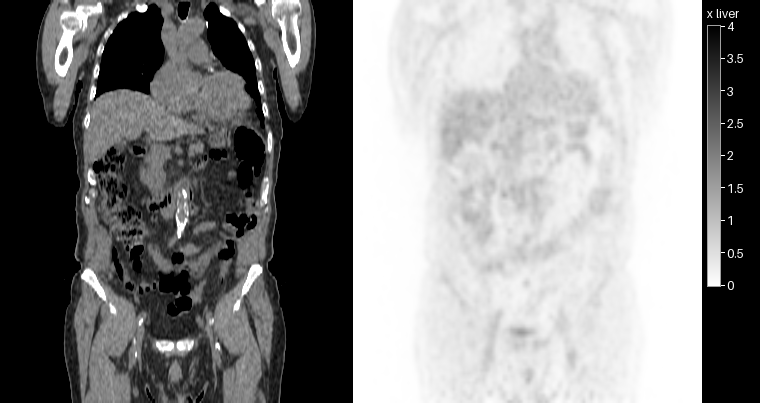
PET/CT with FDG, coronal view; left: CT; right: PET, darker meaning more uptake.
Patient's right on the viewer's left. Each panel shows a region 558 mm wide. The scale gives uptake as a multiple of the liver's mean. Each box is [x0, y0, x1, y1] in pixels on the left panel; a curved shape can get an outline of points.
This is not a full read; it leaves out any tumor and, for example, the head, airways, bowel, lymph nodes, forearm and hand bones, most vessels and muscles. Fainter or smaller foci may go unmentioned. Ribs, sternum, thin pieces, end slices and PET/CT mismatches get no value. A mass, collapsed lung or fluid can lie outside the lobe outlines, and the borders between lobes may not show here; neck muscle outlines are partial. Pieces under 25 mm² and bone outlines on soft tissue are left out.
The plane lies in the middle of the trunk.
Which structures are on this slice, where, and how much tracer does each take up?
Gallbladder at [117, 141, 124, 146]. The liver is at [86, 91, 203, 161], here 1.0 times the whole liver's mean. Right middle lobe [97, 62, 160, 90]: mean uptake 0.3 times the liver's. Left upper lobe outline 210,3 216,6 222,16 232,19 244,37 249,50 249,58 252,59 255,69 256,86 258,87 259,102 263,116 262,121 260,116 257,115 256,100 246,90 246,78 242,74 238,74 237,71 226,68 221,59 213,52 212,44 207,36 207,19 204,15 206,6 209,6: mean uptake 0.2 times the liver's. Right upper lobe, [102, 6, 163, 61], mean uptake 0.2 times the liver's. The pancreas is at [140, 147, 169, 190] and [190, 144, 203, 152], mean uptake 0.8 times the liver's. The stomach is at [207, 128, 232, 146], mean uptake 0.8 times the liver's. Myocardium outline 211,72 230,72 231,75 236,75 242,81 242,86 250,100 250,105 246,109 245,115 235,118 234,121 216,121 215,118 209,118 208,115 202,115 201,111 197,111 192,102 191,94 194,97 198,97 200,102 207,106 208,109 211,109 212,112 216,112 217,116 231,116 232,112 237,112 243,105 243,97 235,81 231,80 230,77 209,77 208,80 205,80 204,75 210,75: mean uptake 0.7 times the liver's. Right atrium, [150, 66, 185, 111], mean uptake 0.8 times the liver's. Left ventricle [191, 78, 242, 115]: mean uptake 0.8 times the liver's. Right ventricle: [181, 97, 196, 111]. The aorta is at [175, 19, 203, 83] and [176, 191, 188, 233], mean uptake 0.7 times the liver's. Left external iliac or femoral artery: [206, 312, 213, 324]. Left femoral artery: [215, 341, 220, 352]. Right femoral artery: [129, 337, 135, 358]. Right external iliac or femoral artery at [136, 312, 144, 327]. Right common iliac artery: [169, 237, 175, 246]. Left external iliac or femoral vein: [205, 322, 213, 346]. Right external iliac or femoral vein: [136, 325, 143, 352]. The portal and splenic vein is at [146, 128, 152, 133] and [188, 150, 193, 155]. Pulmonary artery [188, 44, 206, 61]: mean uptake 0.7 times the liver's. Left gluteus minimus: [250, 281, 259, 296]. The right gluteus minimus is at [87, 287, 97, 311]. Left iliopsoas [215, 278, 247, 355]: mean uptake 0.4 times the liver's. The right iliopsoas is at [105, 291, 135, 355], mean uptake 0.5 times the liver's. Left ilium [243, 266, 261, 293] and [235, 300, 239, 308]: mean uptake 0.5 times the liver's. Left pubic bone near the pubic tubercle: [177, 341, 192, 349]. Right ilium outline 86,269 91,269 95,275 97,283 102,287 105,299 98,296 95,287 81,277 and [110, 306, 114, 311]: mean uptake 0.7 times the liver's. The right pubic bone near the pubic tubercle is at [156, 341, 173, 352]. The left humerus is at [271, 0, 300, 68], mean uptake 0.3 times the liver's. The right humerus is at [55, 12, 81, 77], mean uptake 0.3 times the liver's. Left scapula at [254, 0, 264, 5] and [271, 0, 275, 5]. Right scapula, [76, 3, 101, 30] and [62, 0, 68, 2], mean uptake 0.3 times the liver's. Right ribs: [136, 6, 146, 11] and [118, 12, 126, 21] and [105, 31, 111, 40] and [98, 47, 102, 55] and [94, 66, 98, 77] and [90, 87, 95, 99] and [85, 116, 88, 127] and [88, 169, 91, 180]. The left ribs are at [220, 6, 228, 15] and [239, 25, 243, 33] and [248, 41, 253, 49] and [256, 59, 260, 71] and [258, 81, 263, 93] and [262, 103, 267, 115] and [268, 134, 271, 152].